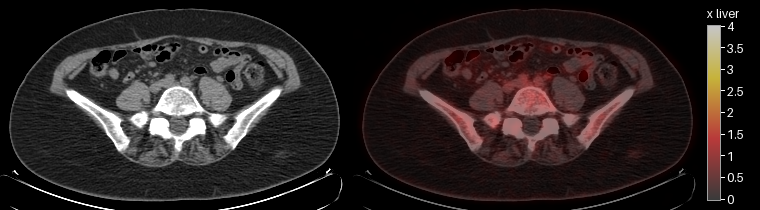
PET/CT with FDG, axial slice; left: CT; right: fused PET/CT.
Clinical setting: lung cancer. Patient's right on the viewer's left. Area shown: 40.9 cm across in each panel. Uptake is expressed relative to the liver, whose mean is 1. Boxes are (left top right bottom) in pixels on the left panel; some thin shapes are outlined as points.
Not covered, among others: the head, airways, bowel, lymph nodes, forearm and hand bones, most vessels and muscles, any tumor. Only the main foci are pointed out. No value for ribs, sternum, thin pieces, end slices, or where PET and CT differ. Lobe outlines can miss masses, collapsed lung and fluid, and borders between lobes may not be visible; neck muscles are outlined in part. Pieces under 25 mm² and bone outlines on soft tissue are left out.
Lower abdomen, at the iliac crests.
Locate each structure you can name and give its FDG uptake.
Outlined structures:
- Left common iliac artery: (181 76 190 84)
- Right common iliac artery: (165 74 173 81)
- Left common iliac vein: (164 81 178 86)
- Right common iliac vein: (149 80 163 92)
- Left deep back muscles: (185 138 224 163); mean uptake 0.3 times the liver's
- Right deep back muscles: (131 134 172 165); mean uptake 0.3 times the liver's
- Right gluteus medius: (87 113 99 125)
- Left psoas: (199 78 229 109); mean uptake 0.3 times the liver's
- Right psoas: (117 83 148 109); mean uptake 0.4 times the liver's
- Left ilium: outline 276,89 280,90 277,97 253,119 245,134 232,147 225,137 237,122 238,116; mean uptake 0.8 times the liver's
- Right ilium: outline 69,90 119,119 120,129 128,140 124,149 117,149 103,125 70,98 67,93; mean uptake 0.8 times the liver's
- Sacrum: (130 113 146 126) and (211 115 225 124) and (149 118 168 128) and (190 118 205 128)
- Vertebra: (156 87 203 115) and (153 125 169 137) and outline 192,125 196,125 201,131 184,140 180,145 180,149 176,149 173,137 180,137 186,134; mean uptake 0.9 times the liver's